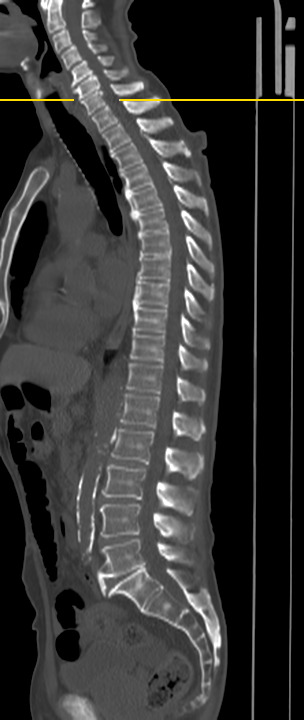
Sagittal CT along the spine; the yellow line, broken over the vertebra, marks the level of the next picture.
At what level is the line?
The slice is at C7.
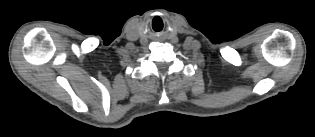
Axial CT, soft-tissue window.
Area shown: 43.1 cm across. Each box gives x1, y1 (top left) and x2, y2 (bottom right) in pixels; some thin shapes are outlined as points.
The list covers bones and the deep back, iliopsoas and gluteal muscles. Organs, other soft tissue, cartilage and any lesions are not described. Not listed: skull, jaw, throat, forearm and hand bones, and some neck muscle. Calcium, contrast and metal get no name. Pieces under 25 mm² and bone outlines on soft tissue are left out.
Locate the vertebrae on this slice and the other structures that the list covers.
C7 vertebra at x1=137 y1=47 x2=187 y2=62 and x1=169 y1=67 x2=180 y2=72. The part of T1 is at x1=132 y1=62 x2=156 y2=78 and x1=172 y1=61 x2=193 y2=76 and x1=159 y1=90 x2=168 y2=103. Right 1st rib: x1=126 y1=68 x2=132 y2=73. Left clavicle: x1=221 y1=46 x2=243 y2=65. The right clavicle is at x1=80 y1=37 x2=98 y2=53. Left humerus at x1=261 y1=29 x2=295 y2=66. The right humerus is at x1=23 y1=27 x2=55 y2=65. Left scapula: x1=253 y1=78 x2=274 y2=94. The right scapula is at x1=84 y1=74 x2=109 y2=115 and outline 58,76 67,80 74,93 86,105 86,111 77,110 74,107 69,94 58,83 56,79 and x1=52 y1=43 x2=81 y2=65. The left deep back muscles (part) are at x1=168 y1=74 x2=188 y2=97. Right deep back muscles (part) at x1=134 y1=77 x2=157 y2=97.